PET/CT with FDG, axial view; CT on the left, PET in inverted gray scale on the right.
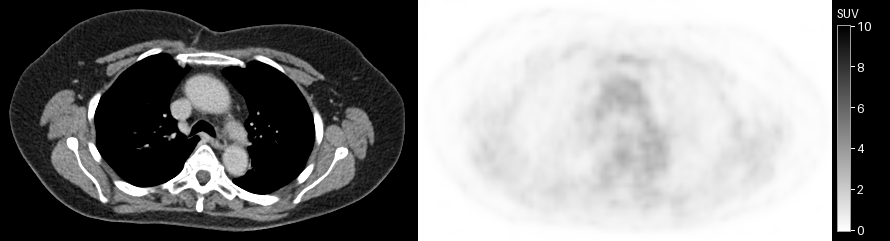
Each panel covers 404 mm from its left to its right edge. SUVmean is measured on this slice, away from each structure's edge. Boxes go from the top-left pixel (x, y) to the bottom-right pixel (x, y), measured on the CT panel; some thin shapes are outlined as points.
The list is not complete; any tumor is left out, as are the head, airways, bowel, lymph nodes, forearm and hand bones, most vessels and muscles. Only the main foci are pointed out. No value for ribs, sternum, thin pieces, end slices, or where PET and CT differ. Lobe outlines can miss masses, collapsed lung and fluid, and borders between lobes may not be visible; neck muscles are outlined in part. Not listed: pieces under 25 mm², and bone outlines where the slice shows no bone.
Thoracic level.
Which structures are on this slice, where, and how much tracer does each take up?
Outlined structures:
Left lower lobe: (233, 158) to (303, 194); SUVmean 0.8
Right lower lobe: outline (185, 156) (180, 171) (164, 182) (139, 186) (124, 179) (169, 166)
Left upper lobe: (225, 63) to (313, 165); SUVmean 0.7
Right upper lobe: (94, 55) to (196, 177); SUVmean 0.7
Aorta: (185, 75) to (230, 112) and (222, 144) to (247, 175); SUVmean 2.7
Pulmonary artery: (230, 127) to (243, 138)
Left deep back muscles: (205, 193) to (238, 211); SUVmean 1.3
Right deep back muscles: (164, 190) to (195, 208); SUVmean 1.1
Left scapula: outline (340, 147) (347, 150) (346, 155) (337, 160) (320, 181) (295, 201) (305, 188) (328, 170) (336, 150)
Right scapula: outline (71, 137) (77, 140) (77, 152) (82, 166) (95, 179) (105, 200) (101, 199) (96, 185) (80, 167) (75, 153) (67, 145) (67, 139)
Sternum: (185, 52) to (235, 64)
Vertebrae (parts of two levels): (188, 146) to (220, 169) and outline (193, 167) (212, 169) (216, 179) (233, 193) (232, 199) (215, 188) (199, 191) (187, 186) (178, 192) (171, 192) (170, 187) (189, 176) and (196, 196) to (203, 211); SUVmean 2.2
Right ribs: (137, 49) to (160, 60) and (88, 95) to (99, 118) and (90, 144) to (99, 160) and (162, 164) to (188, 188) and (116, 183) to (153, 195)
Left ribs: (256, 56) to (284, 72) and (314, 113) to (321, 143) and (298, 164) to (312, 183) and outline (221, 167) (225, 176) (240, 189) (254, 195) (273, 196) (276, 200) (264, 205) (236, 195) (221, 181) (219, 176)